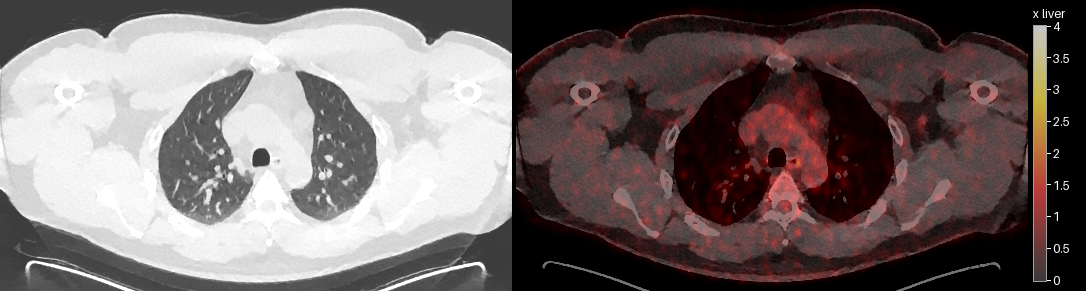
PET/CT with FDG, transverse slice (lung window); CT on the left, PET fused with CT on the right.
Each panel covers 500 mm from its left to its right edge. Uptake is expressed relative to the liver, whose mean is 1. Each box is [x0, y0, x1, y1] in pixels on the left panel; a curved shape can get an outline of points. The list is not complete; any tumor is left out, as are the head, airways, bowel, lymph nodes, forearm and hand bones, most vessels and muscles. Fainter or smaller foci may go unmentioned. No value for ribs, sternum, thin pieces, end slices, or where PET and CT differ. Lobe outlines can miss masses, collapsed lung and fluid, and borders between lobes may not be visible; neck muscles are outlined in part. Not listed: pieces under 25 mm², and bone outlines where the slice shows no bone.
Thoracic level.
| Structure | Location | Uptake |
|---|---|---|
| left lower lobe | [304, 212, 332, 220] | - |
| left upper lobe | [292, 71, 378, 219] | mean uptake 0.3 times the liver's |
| right upper lobe | [158, 68, 252, 225] | mean uptake 0.3 times the liver's |
| aorta | [244, 104, 311, 186] | mean uptake 0.9 times the liver's |
| left deep back muscles | [274, 221, 308, 246] | mean uptake 0.4 times the liver's |
| right deep back muscles | [228, 222, 263, 248] | mean uptake 0.4 times the liver's |
| left humerus | [454, 78, 483, 103] | mean uptake 0.5 times the liver's |
| right humerus | [53, 80, 82, 105] | mean uptake 0.3 times the liver's |
| left scapula | outline 427,180 432,180 433,183 429,196 414,203 400,225 387,229 388,224 395,223 401,217 | - |
| right scapula | outline 101,189 108,189 111,192 125,222 133,230 140,232 140,235 133,234 124,225 115,209 103,205 98,200 98,192 | - |
| sternum | [246, 54, 280, 71] | - |
| vertebra | [253, 173, 283, 205] and [249, 210, 292, 229] | mean uptake 0.9 times the liver's |
| right ribs | [151, 125, 162, 147] and [144, 170, 156, 195] and [169, 216, 202, 235] | - |
| left ribs | [326, 75, 339, 83] and [372, 116, 387, 144] and [380, 159, 391, 184] and [284, 197, 288, 203] and [349, 199, 370, 224] | - |